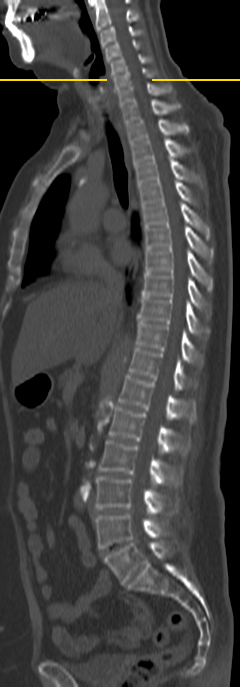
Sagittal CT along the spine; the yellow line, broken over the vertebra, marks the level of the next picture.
The line runs through the body of C6.
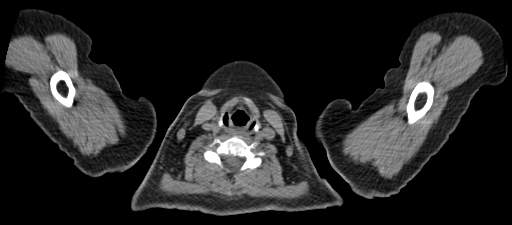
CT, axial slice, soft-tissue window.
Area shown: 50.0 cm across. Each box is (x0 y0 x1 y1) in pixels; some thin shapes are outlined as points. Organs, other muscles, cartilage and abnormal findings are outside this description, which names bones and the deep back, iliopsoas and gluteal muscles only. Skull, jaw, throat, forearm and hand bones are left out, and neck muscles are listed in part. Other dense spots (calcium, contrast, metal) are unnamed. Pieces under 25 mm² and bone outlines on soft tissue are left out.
Anatomy:
C6 vertebra: (212 138 260 170) and (206 157 219 164)
Part of C7: (204 151 217 157)
Left humerus: (407 81 433 124)
Right humerus: (50 70 74 107)
Left deep back muscles (part): (237 171 262 190)
Right deep back muscles (part): (195 165 220 187)